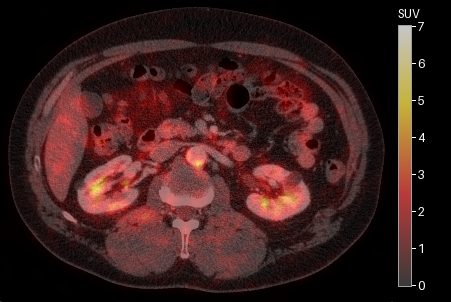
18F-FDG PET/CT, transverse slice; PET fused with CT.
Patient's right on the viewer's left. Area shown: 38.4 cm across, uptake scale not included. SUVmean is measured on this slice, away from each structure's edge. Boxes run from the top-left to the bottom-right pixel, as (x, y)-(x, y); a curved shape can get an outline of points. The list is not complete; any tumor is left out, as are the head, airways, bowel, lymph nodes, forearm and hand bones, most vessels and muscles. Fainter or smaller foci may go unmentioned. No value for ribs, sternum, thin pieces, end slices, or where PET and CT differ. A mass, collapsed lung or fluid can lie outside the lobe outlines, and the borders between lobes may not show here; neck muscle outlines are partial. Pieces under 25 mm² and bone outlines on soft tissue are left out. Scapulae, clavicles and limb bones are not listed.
Abdomen.
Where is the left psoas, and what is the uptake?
At (213, 180)-(229, 213); SUVmean 0.7.
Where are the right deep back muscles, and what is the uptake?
At (109, 224)-(178, 271); SUVmean 0.8.
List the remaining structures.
Vertebra: (160, 184)-(213, 207) and outline (177, 218) (182, 221) (198, 221) (198, 225) (191, 228) (187, 235) (187, 256) (180, 254) (182, 232) (173, 225) (173, 221)
Liver: (45, 88)-(87, 200); SUVmean 1.7
Right psoas: (148, 181)-(161, 211)
Right ribs: (34, 157)-(39, 170) and (63, 212)-(75, 222)
Left deep back muscles: (191, 226)-(261, 274); SUVmean 0.8
Right kidney: (77, 155)-(139, 213); SUVmean 2.5
Pancreas: (157, 118)-(196, 137); SUVmean 2.0
Gallbladder: (80, 92)-(102, 117); SUVmean 1.0
Aorta: (186, 146)-(207, 165); SUVmean 2.3
Inferior vena cava: (150, 141)-(178, 160); SUVmean 1.4
Left kidney: (245, 164)-(310, 220); SUVmean 2.6
Increased uptake in or close to the left kidney lies at (262, 200)-(266, 206); peak SUV 5.0 in this picture. Increased uptake in or close to the right kidney lies at (91, 183)-(100, 193); peak SUV 4.9 in this picture.